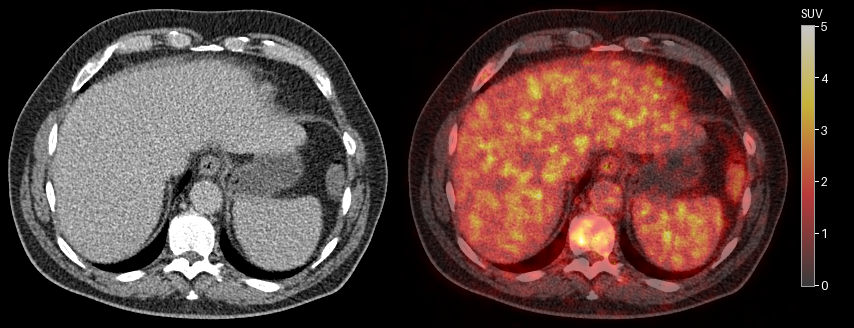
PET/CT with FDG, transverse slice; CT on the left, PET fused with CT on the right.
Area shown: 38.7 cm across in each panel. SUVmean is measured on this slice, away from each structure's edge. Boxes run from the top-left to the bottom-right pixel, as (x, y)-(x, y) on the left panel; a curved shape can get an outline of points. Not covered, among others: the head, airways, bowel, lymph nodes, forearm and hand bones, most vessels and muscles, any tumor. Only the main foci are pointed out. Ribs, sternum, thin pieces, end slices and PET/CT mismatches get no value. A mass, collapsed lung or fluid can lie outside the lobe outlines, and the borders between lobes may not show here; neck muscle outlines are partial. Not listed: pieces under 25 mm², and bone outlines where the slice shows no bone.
Lower chest and upper abdomen.
Liver, (53, 59)-(304, 263), SUVmean 2.1. The left lower lobe is at outline (222, 232) (230, 249) (250, 267) (267, 273) (297, 272) (289, 277) (258, 278) (239, 271) (222, 251). Right lower lobe at outline (165, 228) (163, 244) (148, 263) (117, 271) (101, 267) (124, 263) (150, 247) (152, 250) (152, 245). Spleen (233, 196)-(321, 269): SUVmean 2.2, similar to the liver. Stomach, (228, 142)-(303, 201), SUVmean 0.7, well below the liver. Aorta, (190, 181)-(221, 212), SUVmean 1.7, below the liver. Inferior vena cava at (164, 158)-(183, 175). Left deep back muscles (196, 275)-(252, 301): SUVmean 0.7. Right deep back muscles (127, 273)-(184, 294): SUVmean 0.6. The vertebrae (parts of two levels) are at (163, 216)-(222, 280) and (188, 292)-(196, 298), SUVmean 2.5. Right ribs at (73, 64)-(99, 89) and (50, 124)-(56, 152) and (47, 182)-(53, 209) and (57, 238)-(83, 266) and (116, 272)-(142, 280). Left ribs at (318, 75)-(330, 94) and (344, 131)-(354, 152) and (344, 188)-(350, 212) and (313, 238)-(337, 266) and (245, 279)-(280, 291).